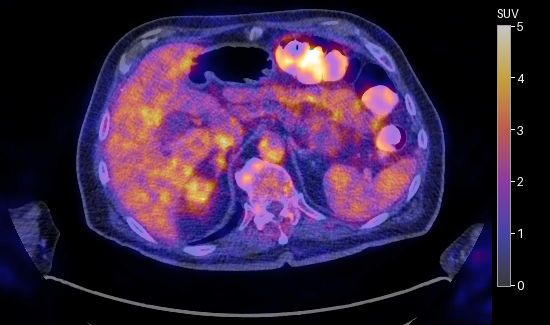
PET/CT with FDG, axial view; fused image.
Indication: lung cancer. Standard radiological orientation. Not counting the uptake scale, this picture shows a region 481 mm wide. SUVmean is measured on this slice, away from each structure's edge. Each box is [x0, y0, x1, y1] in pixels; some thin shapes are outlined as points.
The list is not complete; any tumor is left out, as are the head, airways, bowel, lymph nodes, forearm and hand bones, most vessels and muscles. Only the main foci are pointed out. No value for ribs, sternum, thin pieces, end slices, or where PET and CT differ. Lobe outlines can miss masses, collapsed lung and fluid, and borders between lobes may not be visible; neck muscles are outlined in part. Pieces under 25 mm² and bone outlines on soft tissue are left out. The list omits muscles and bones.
Abdominal level.
Right adrenal gland at [210, 149, 227, 176]. Right kidney [185, 177, 210, 206]: SUVmean about 3.7, above the liver. The liver is at [107, 43, 241, 239], SUVmean about 2.8. Right lower lobe at [207, 212, 240, 239]. Pancreas, outline 245,87 258,90 262,100 300,115 307,121 304,134 287,128 275,114 253,112 243,119 233,114 228,107 245,103 227,96 225,90, SUVmean about 1.9, below the liver. The spleen is at [322, 158, 415, 219], SUVmean about 2.6, similar to the liver. Stomach, [185, 43, 275, 88] and [305, 115, 340, 152], SUVmean about 0.5; in or next to it: peak SUV 4.3 in this picture. The aorta is at [257, 135, 284, 160], SUVmean about 3.0, similar to the liver. The inferior vena cava is at [213, 135, 235, 149]. Portal and splenic vein: [174, 127, 206, 145] and [364, 167, 370, 179].
There is a focus of increased uptake in the lower chest or upper abdomen, left of the midline (peak over SUV 5, where the scale ends), at [299, 47, 322, 78].